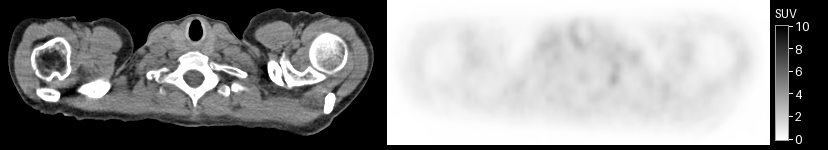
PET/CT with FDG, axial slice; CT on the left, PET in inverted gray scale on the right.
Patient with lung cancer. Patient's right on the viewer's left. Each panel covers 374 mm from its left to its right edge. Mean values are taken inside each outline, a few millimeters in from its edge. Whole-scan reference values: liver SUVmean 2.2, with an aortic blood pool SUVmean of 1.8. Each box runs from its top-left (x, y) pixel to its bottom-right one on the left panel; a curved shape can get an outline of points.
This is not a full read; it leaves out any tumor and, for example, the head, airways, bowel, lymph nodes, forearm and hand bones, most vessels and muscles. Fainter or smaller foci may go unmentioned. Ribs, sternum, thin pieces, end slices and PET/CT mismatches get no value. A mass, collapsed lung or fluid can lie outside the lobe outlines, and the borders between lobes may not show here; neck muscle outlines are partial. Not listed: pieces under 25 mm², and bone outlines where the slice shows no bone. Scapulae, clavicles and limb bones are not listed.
Level of the thoracic inlet.
| Structure | Location | Uptake |
|---|---|---|
| left deep back muscles | (200, 92) to (225, 113) | SUVmean about 1.4 |
| right deep back muscles | (162, 89) to (188, 111) | SUVmean about 1.5 |
| vertebrae (parts of three levels) | (178, 53) to (206, 66) and outline (180, 65) (206, 65) (220, 79) (193, 104) (192, 97) (185, 90) (171, 82) (155, 81) (158, 74) (174, 73) and (219, 87) to (229, 95) | - |
| right rib | (148, 69) to (167, 77) | - |
| left ribs | (213, 64) to (246, 77) and (230, 84) to (243, 90) | - |